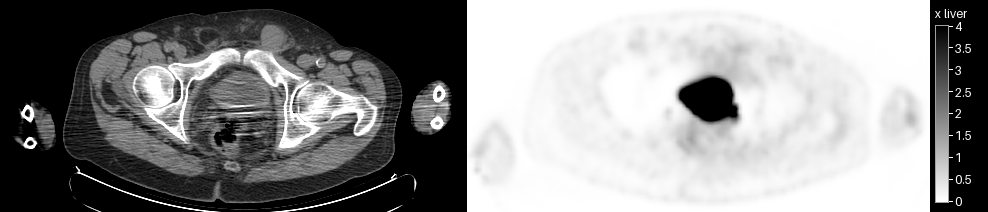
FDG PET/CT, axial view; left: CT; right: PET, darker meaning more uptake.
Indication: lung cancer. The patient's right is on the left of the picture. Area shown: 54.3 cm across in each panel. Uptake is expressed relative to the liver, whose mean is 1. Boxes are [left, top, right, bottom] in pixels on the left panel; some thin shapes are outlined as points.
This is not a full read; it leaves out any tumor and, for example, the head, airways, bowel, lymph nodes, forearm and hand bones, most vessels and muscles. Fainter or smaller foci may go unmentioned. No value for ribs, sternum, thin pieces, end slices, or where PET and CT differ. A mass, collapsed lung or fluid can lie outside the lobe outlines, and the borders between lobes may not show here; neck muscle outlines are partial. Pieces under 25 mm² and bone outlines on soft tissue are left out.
Pelvic level.
[{"structure": "urinary bladder", "location": "[211, 72, 268, 107]", "uptake": "peak above 4 times the liver's mean, the top of the scale"}, {"structure": "left femoral artery", "location": "[315, 58, 324, 67]"}, {"structure": "right external iliac or femoral artery", "location": "[164, 42, 175, 51]"}, {"structure": "left femoral vein", "location": "[297, 54, 313, 68]"}, {"structure": "right external iliac or femoral vein", "location": "[174, 45, 185, 58]"}, {"structure": "left gluteus maximus", "location": "[246, 137, 366, 181]", "uptake": "mean uptake 0.3 times the liver's"}, {"structure": "right gluteus maximus", "location": "outline 100,114 128,123 175,150 207,163 208,170 193,175 177,173 121,149 104,135 98,122", "uptake": "mean uptake 0.2 times the liver's"}, {"structure": "right gluteus medius", "location": "[90, 58, 112, 109]", "uptake": "mean uptake 0.2 times the liver's"}, {"structure": "right gluteus minimus", "location": "[109, 72, 130, 105]"}, {"structure": "left iliopsoas", "location": "[321, 64, 346, 86]", "uptake": "mean uptake 0.3 times the liver's"}, {"structure": "right iliopsoas", "location": "[141, 42, 164, 61]", "uptake": "mean uptake 0.1 times the liver's"}, {"structure": "left acetabulum, ischium and pubic bone", "location": "outline 255,50 270,53 283,69 307,81 293,95 291,108 294,113 317,123 319,129 294,146 278,149 285,123 285,90 283,87 271,85 256,66 244,62 245,55", "uptake": "mean uptake 0.4 times the liver's"}, {"structure": "right hip bone", "location": "outline 226,49 237,53 236,60 231,61 229,60 232,56 225,55 226,60 222,64 208,76 194,80 187,89 182,115 185,142 148,115 145,109 148,105 176,101 180,96 180,83 167,70 170,64 198,63 214,52", "uptake": "mean uptake 0.1 times the liver's"}, {"structure": "left femur", "location": "[297, 83, 376, 134]", "uptake": "mean uptake 0.2 times the liver's"}, {"structure": "right femur", "location": "[133, 65, 174, 108]", "uptake": "mean uptake 0.0 times the liver's"}]
On PET there is increased uptake at [211, 75, 271, 123], in or next to the urinary bladder (peak above 4 times the liver's mean, the top of the scale).